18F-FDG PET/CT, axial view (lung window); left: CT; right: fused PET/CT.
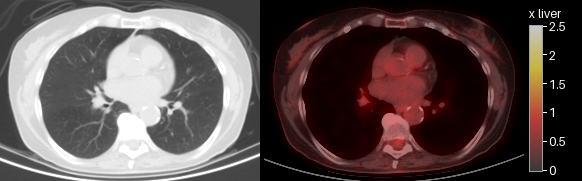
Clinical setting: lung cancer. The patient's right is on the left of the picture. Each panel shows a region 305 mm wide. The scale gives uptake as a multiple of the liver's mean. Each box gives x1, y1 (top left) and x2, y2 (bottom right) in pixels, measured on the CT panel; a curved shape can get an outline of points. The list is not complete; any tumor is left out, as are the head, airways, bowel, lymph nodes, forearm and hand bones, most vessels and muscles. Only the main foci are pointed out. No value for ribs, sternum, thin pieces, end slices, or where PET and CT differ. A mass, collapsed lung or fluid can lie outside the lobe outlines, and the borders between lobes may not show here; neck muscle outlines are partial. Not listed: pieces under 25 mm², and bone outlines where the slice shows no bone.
The slice passes through the chest.
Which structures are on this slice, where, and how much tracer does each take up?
| Structure | Location | Uptake |
|---|---|---|
| left lower lobe | x1=147 y1=88 x2=223 y2=154 | mean uptake 0.1 times the liver's |
| right lower lobe | x1=42 y1=101 x2=129 y2=158 | mean uptake 0.2 times the liver's |
| right middle lobe | x1=65 y1=42 x2=116 y2=104 | - |
| left upper lobe | x1=135 y1=28 x2=223 y2=96 | mean uptake 0.1 times the liver's |
| right upper lobe | outline 94,27 132,28 133,31 119,44 113,41 103,42 97,64 75,74 65,83 64,94 72,104 42,110 39,88 52,56 71,38 | mean uptake 0.1 times the liver's |
| left atrium | x1=119 y1=78 x2=158 y2=103 | mean uptake 0.6 times the liver's |
| right atrium | x1=107 y1=50 x2=122 y2=76 | - |
| aorta | x1=120 y1=57 x2=145 y2=74 and x1=139 y1=106 x2=159 y2=124 | mean uptake 0.7 times the liver's |
| junction of the right ventricular outflow tract and the main pulmonary artery | x1=140 y1=45 x2=161 y2=66 | - |
| left deep back muscles | x1=136 y1=156 x2=165 y2=168 | - |
| right deep back muscles | x1=104 y1=156 x2=127 y2=168 | - |
| sternum | x1=120 y1=18 x2=143 y2=27 | - |
| vertebrae (parts of two levels) | x1=119 y1=116 x2=146 y2=140 and x1=119 y1=148 x2=147 y2=157 and x1=129 y1=160 x2=132 y2=166 | - |
| right ribs | x1=46 y1=48 x2=55 y2=60 and x1=36 y1=71 x2=42 y2=85 and x1=35 y1=99 x2=41 y2=119 and x1=49 y1=138 x2=81 y2=163 | - |
| left ribs | x1=179 y1=29 x2=191 y2=38 and x1=205 y1=47 x2=214 y2=56 and x1=218 y1=63 x2=225 y2=75 and x1=224 y1=89 x2=228 y2=107 and x1=193 y1=126 x2=219 y2=157 | - |